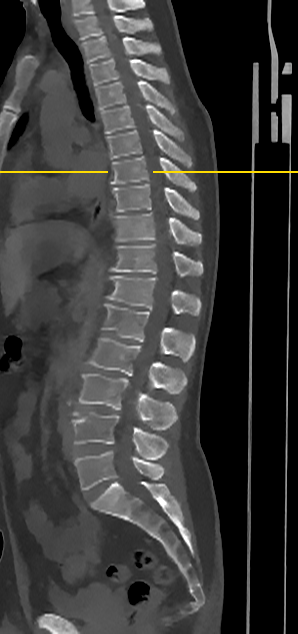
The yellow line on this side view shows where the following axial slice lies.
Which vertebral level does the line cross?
The line runs through the body of T8.
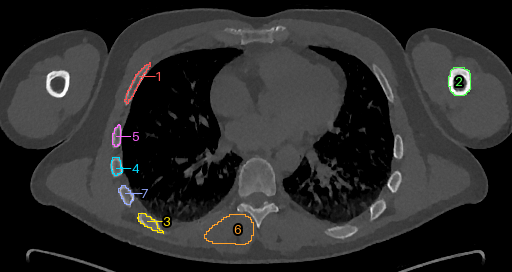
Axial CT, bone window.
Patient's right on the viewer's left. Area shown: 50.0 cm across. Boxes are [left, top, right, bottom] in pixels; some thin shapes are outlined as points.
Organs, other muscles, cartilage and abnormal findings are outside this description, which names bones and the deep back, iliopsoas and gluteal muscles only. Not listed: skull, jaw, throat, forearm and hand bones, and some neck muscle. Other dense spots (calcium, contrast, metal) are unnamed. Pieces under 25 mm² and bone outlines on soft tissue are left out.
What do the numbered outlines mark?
1: right rib 4
2: left humerus
3: right rib 8
4: right rib 6
5: right rib 5
6: right paraspinal muscles
7: right rib 7
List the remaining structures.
T8: [238, 158, 275, 197] and [238, 204, 277, 227]
Left rib 4: [372, 64, 393, 99]
Left rib 5: [394, 134, 402, 156]
Left rib 6: [388, 170, 400, 192]
Left rib 7: [371, 199, 385, 220]
Left rib 8: [324, 225, 359, 238]
Sternum: [237, 28, 276, 43]
Right humerus: [46, 69, 69, 98]
Left paraspinal muscles: [263, 214, 314, 244]